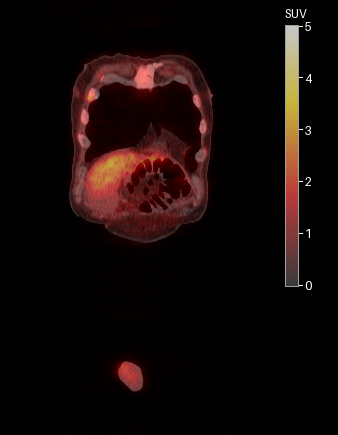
18F-FDG PET/CT, coronal reformat; PET fused with CT.
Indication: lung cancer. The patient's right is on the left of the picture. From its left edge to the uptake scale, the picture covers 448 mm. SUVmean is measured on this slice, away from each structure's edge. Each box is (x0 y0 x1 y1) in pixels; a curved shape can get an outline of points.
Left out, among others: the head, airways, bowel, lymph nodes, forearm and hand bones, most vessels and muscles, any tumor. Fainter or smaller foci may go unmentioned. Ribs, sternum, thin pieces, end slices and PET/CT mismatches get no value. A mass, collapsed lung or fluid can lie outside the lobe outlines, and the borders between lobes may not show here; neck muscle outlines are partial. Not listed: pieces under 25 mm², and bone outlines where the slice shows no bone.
The plane lies in the front part of the trunk.
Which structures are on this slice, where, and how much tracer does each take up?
| Structure | Location | Uptake |
|---|---|---|
| liver | (84 150 142 211) | SUVmean 2.1 |
| right lower lobe | (86 152 97 158) | - |
| right middle lobe | (86 109 148 153) | SUVmean 0.3 |
| left upper lobe | (150 84 199 170) | SUVmean 0.3 |
| right upper lobe | (90 84 148 119) | SUVmean 0.3 |
| sternum | (135 66 153 87) | - |
| right ribs | (89 90 94 96) and (82 111 88 123) and (79 135 81 143) | - |
| left rib | (200 120 205 132) | - |